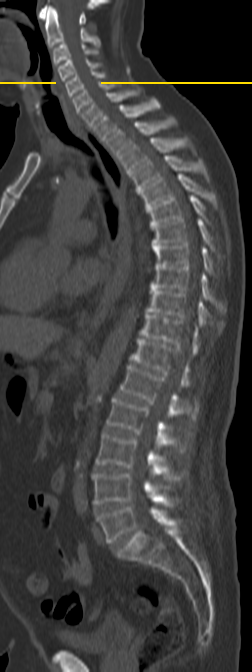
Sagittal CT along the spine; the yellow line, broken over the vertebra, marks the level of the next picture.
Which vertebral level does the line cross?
The slice is at C5.
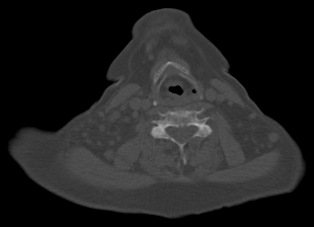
Transverse CT slice, bone window.
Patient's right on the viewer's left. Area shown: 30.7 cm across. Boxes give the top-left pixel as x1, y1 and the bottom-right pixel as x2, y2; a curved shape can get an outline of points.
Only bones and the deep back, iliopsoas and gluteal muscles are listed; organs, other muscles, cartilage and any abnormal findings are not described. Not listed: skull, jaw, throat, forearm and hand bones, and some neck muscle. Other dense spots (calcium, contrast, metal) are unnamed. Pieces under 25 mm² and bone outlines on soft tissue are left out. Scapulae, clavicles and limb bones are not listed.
[{"structure": "C5", "location": "x1=151 y1=109 x2=211 y2=138"}, {"structure": "part of C6", "location": "x1=169 y1=138 x2=183 y2=149"}, {"structure": "left paraspinal muscles (part)", "location": "x1=193 y1=150 x2=212 y2=167"}, {"structure": "right paraspinal muscles (part)", "location": "x1=146 y1=157 x2=167 y2=172"}]